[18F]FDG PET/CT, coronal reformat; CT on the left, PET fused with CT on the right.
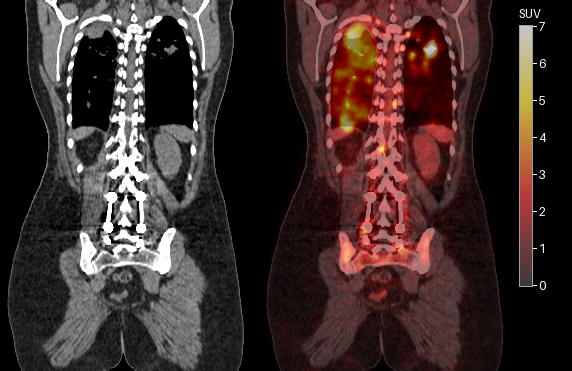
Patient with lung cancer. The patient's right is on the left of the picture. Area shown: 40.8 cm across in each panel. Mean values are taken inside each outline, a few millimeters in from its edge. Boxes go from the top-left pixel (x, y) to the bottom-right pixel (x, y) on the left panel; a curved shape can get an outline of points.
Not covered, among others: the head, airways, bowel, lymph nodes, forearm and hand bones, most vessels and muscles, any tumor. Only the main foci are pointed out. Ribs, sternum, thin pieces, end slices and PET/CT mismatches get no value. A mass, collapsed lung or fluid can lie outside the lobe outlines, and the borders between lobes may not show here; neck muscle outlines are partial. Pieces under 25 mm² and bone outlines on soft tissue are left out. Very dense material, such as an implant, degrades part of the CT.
The plane lies in the back part of the trunk.
[{"structure": "left kidney", "location": "(154, 131) to (181, 177)", "uptake": "SUVmean 1.9"}, {"structure": "liver", "location": "(73, 127) to (89, 140)"}, {"structure": "left lower lobe", "location": "(145, 30) to (192, 126)", "uptake": "SUVmean 1.0"}, {"structure": "right lower lobe", "location": "outline (82, 39) (81, 44) (85, 49) (86, 65) (75, 68) (73, 78) (76, 82) (88, 80) (84, 86) (81, 104) (73, 105) (74, 110) (78, 112) (78, 125) (73, 125) (71, 81) (76, 54) and (92, 71) to (114, 108) and (97, 120) to (108, 128)", "uptake": "SUVmean 1.8"}, {"structure": "left upper lobe", "location": "(155, 17) to (181, 33)"}, {"structure": "spleen", "location": "(162, 124) to (193, 141)", "uptake": "SUVmean 2.4"}, {"structure": "left deep back muscles", "location": "(135, 0) to (151, 23) and (145, 202) to (161, 224) and (131, 215) to (135, 218)", "uptake": "SUVmean 1.1"}, {"structure": "right deep back muscles", "location": "(84, 180) to (105, 237) and (113, 0) to (130, 27) and (110, 214) to (116, 220)", "uptake": "SUVmean 0.9"}, {"structure": "left gluteus maximus", "location": "(143, 257) to (203, 366)", "uptake": "SUVmean 0.6"}, {"structure": "right gluteus maximus", "location": "(54, 247) to (105, 363)", "uptake": "SUVmean 0.6"}, {"structure": "left gluteus medius", "location": "(171, 234) to (186, 265)", "uptake": "SUVmean 0.7"}, {"structure": "right gluteus medius", "location": "(75, 240) to (81, 256)"}, {"structure": "left ilium", "location": "(155, 227) to (175, 273)", "uptake": "SUVmean 2.1"}, {"structure": "right ilium", "location": "(80, 232) to (95, 274)", "uptake": "SUVmean 2.8"}, {"structure": "sacrum", "location": "(92, 240) to (158, 273) and (107, 240) to (109, 243)", "uptake": "SUVmean 2.4"}, {"structure": "left scapula", "location": "outline (203, 0) (208, 0) (208, 3) (198, 15) (198, 23) (203, 39) (203, 68) (201, 65) (202, 45) (198, 24) (193, 16) (182, 10) (183, 6) (188, 13) (194, 13) (203, 3)"}, {"structure": "right scapula", "location": "outline (46, 0) (55, 0) (55, 5) (65, 19) (73, 19) (76, 15) (77, 17) (71, 23) (65, 24) (61, 34) (58, 49) (57, 80) (57, 47) (62, 24) (57, 18) (54, 7) (49, 5)", "uptake": "SUVmean 1.1"}, {"structure": "vertebrae (parts of 16 levels)", "location": "(131, 4) to (133, 10) and (131, 13) to (136, 21) and (117, 19) to (120, 25) and (145, 21) to (151, 27) and (127, 24) to (142, 33) and (120, 34) to (130, 42) and (134, 36) to (144, 42) and (124, 43) to (126, 51) and (135, 43) to (139, 51) and (124, 58) to (126, 65) and (135, 60) to (137, 65) and (123, 71) to (125, 78) and (134, 73) to (136, 80) and (122, 86) to (124, 93) and (134, 86) to (137, 93) and (121, 99) to (124, 108) and (133, 99) to (136, 108) and (118, 112) to (124, 126) and (131, 112) to (136, 123) and (115, 127) to (125, 147) and (129, 127) to (137, 145) and (106, 146) to (141, 173) and (135, 167) to (139, 173) and (118, 174) to (135, 192) and (119, 195) to (131, 211) and (118, 214) to (130, 226) and (115, 230) to (137, 241)", "uptake": "SUVmean 1.7"}, {"structure": "right ribs", "location": "(99, 15) to (110, 21) and (80, 17) to (95, 29) and (113, 28) to (120, 35) and (75, 34) to (81, 42) and (118, 43) to (123, 50) and (71, 47) to (76, 55) and (118, 54) to (123, 65) and (68, 62) to (72, 70) and (118, 67) to (122, 76) and (66, 77) to (69, 85) and (117, 81) to (120, 89) and (66, 94) to (69, 102) and (115, 97) to (119, 104) and (66, 114) to (70, 125) and (112, 114) to (115, 121) and (106, 137) to (113, 145) and (68, 139) to (71, 147) and (77, 165) to (81, 171)"}, {"structure": "left ribs", "location": "(151, 17) to (161, 23) and (178, 19) to (186, 27) and (145, 32) to (150, 36) and (186, 37) to (191, 44) and (141, 43) to (145, 51) and (190, 51) to (194, 59) and (138, 54) to (142, 65) and (192, 66) to (196, 76) and (138, 67) to (141, 78) and (192, 81) to (195, 89) and (139, 82) to (142, 89) and (138, 97) to (142, 104) and (193, 99) to (196, 110) and (140, 114) to (142, 121) and (193, 122) to (196, 130) and (139, 135) to (142, 140) and (192, 144) to (194, 155) and (189, 174) to (191, 179)"}]
Focal uptake in the left lung field, in or next to the left lower lobe, at (163, 39) to (178, 68): peak above SUV 7, the top of the scale. An area of increased uptake lies in the right lung field, in or next to the right lower lobe, covering (75, 21) to (118, 132); peak SUV 6.8 in this picture. There is a focus of increased uptake in the left lung field, in or next to the left lower lobe (peak SUV 5.6 in this picture), at (149, 51) to (156, 59). There is a focus of increased uptake in the right lung field, in or next to the right lower lobe (peak SUV 4.8 in this picture), at (106, 75) to (112, 83).